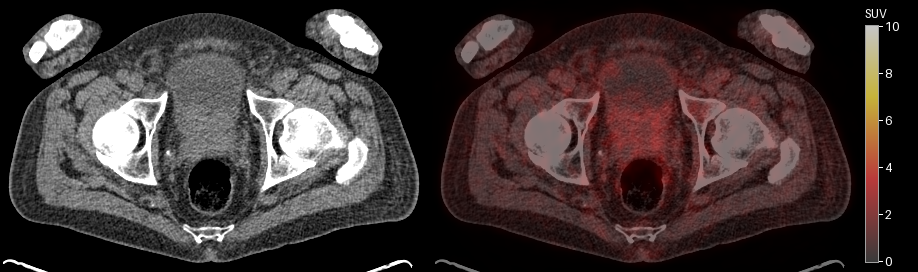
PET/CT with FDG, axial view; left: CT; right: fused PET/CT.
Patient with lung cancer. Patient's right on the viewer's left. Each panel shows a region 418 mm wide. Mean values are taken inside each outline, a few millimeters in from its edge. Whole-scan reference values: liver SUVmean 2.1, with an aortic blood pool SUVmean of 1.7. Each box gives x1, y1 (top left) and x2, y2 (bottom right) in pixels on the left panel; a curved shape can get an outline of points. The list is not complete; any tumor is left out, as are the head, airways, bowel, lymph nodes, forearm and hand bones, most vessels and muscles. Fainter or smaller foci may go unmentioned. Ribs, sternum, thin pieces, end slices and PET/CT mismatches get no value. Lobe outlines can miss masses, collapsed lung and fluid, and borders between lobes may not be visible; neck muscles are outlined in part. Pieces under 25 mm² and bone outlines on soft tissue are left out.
Pelvic level.
[{"structure": "urinary bladder", "location": "x1=176 y1=61 x2=242 y2=134", "uptake": "peak SUV 2.7 in this picture"}, {"structure": "left external iliac or femoral artery", "location": "x1=285 y1=68 x2=297 y2=79"}, {"structure": "right external iliac or femoral artery", "location": "x1=116 y1=70 x2=129 y2=81"}, {"structure": "left external iliac or femoral vein", "location": "x1=270 y1=73 x2=287 y2=92", "uptake": "SUVmean 1.4, below the liver"}, {"structure": "right external iliac or femoral vein", "location": "x1=127 y1=73 x2=143 y2=90", "uptake": "SUVmean 1.3, below the liver"}, {"structure": "left gluteus maximus", "location": "outline 371,174 377,176 377,186 360,200 324,207 274,224 255,235 236,235 237,228 248,219 291,197 330,185 355,184", "uptake": "SUVmean 0.8"}, {"structure": "right gluteus maximus", "location": "outline 45,179 71,190 109,194 161,214 180,228 181,238 173,240 152,227 112,213 51,203 42,190", "uptake": "SUVmean 0.8"}, {"structure": "right gluteus medius", "location": "x1=39 y1=127 x2=76 y2=184", "uptake": "SUVmean 0.8"}, {"structure": "right gluteus minimus", "location": "x1=67 y1=137 x2=96 y2=173"}, {"structure": "left iliopsoas", "location": "x1=290 y1=76 x2=329 y2=103", "uptake": "SUVmean 0.9"}, {"structure": "right iliopsoas", "location": "x1=84 y1=77 x2=121 y2=103", "uptake": "SUVmean 1.1"}, {"structure": "left hip bone around the acetabulum", "location": "outline 247,90 257,96 283,99 292,104 289,115 277,119 273,125 273,141 279,150 283,151 283,148 313,162 313,166 303,172 264,190 261,188 268,167 267,140 261,120 251,112", "uptake": "SUVmean 1.1"}, {"structure": "right hip bone around the acetabulum", "location": "x1=102 y1=93 x2=167 y2=184", "uptake": "SUVmean 0.8"}, {"structure": "sacrum", "location": "x1=184 y1=225 x2=232 y2=241"}, {"structure": "left femur", "location": "x1=279 y1=107 x2=367 y2=183", "uptake": "SUVmean 0.6"}, {"structure": "right femur", "location": "x1=91 y1=111 x2=138 y2=157", "uptake": "SUVmean 0.5"}]